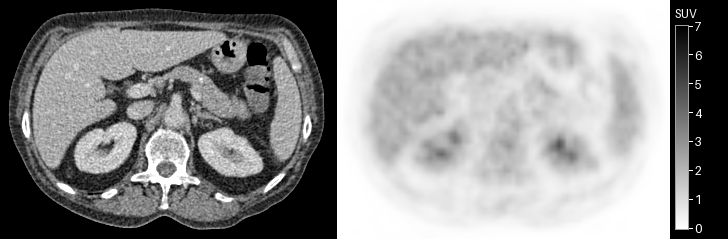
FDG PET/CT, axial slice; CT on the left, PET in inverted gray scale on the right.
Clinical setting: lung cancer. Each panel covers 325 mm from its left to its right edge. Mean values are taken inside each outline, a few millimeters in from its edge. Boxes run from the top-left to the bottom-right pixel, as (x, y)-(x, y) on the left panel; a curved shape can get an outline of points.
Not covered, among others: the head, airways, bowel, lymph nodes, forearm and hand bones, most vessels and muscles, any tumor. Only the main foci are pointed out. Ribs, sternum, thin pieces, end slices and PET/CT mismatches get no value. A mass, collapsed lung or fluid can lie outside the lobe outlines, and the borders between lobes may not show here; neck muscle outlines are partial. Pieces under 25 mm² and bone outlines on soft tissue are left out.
The slice passes through the abdomen.
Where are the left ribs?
At (304, 116)-(309, 136) and (266, 174)-(283, 190) and (216, 194)-(232, 201).
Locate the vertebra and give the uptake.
Outline (159, 130) (172, 131) (183, 137) (189, 150) (184, 170) (198, 180) (198, 183) (186, 186) (183, 183) (170, 184) (164, 209) (161, 207) (160, 183) (131, 179) (134, 174) (148, 169) (145, 145); SUVmean 1.9.
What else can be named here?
Spleen: (270, 57)-(300, 159); SUVmean 2.0
Portal and splenic vein: (127, 83)-(152, 98) and (190, 86)-(200, 99); SUVmean 1.3
Right ribs: (23, 111)-(28, 136) and (56, 183)-(72, 192) and (101, 189)-(115, 198)
Pancreas: outline (183, 65) (208, 77) (227, 96) (242, 100) (249, 115) (246, 118) (216, 115) (204, 107) (200, 92) (188, 81) (163, 78) (176, 66); SUVmean 1.4
Aorta: (164, 105)-(185, 125); SUVmean 1.7
Right deep back muscles: (101, 186)-(159, 213); SUVmean 0.6
Left deep back muscles: (172, 186)-(231, 218); SUVmean 0.7
Left kidney: (198, 128)-(262, 176); SUVmean 2.2
Inferior vena cava: (127, 100)-(152, 119); SUVmean 1.2
Stomach: (210, 39)-(246, 71); SUVmean 1.7
Left adrenal gland: (193, 105)-(219, 119)
Right kidney: (75, 122)-(135, 173); SUVmean 2.2
Liver: (33, 28)-(225, 167); SUVmean 2.0
On PET there is increased uptake at (219, 140)-(225, 149), in or next to the left kidney (peak SUV 4.7 in this picture).